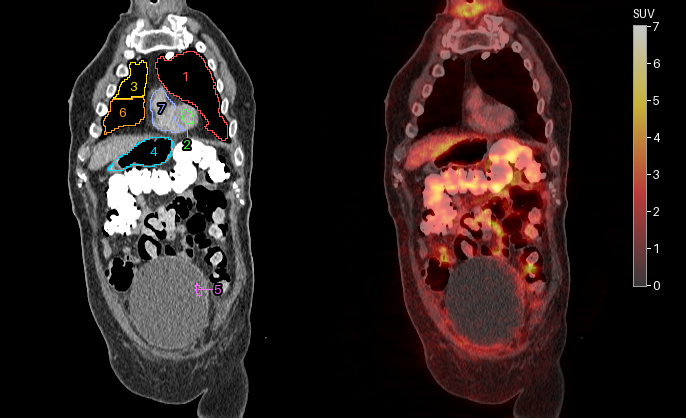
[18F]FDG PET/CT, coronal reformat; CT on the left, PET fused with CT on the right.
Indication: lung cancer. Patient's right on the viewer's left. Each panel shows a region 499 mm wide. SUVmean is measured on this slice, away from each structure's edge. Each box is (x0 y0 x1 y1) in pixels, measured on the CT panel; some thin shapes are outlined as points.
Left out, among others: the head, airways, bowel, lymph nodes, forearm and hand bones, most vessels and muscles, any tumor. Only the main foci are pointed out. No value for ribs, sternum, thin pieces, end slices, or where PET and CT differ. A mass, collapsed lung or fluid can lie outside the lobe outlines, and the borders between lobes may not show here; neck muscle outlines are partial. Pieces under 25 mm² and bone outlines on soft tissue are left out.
The plane lies in the front part of the trunk.
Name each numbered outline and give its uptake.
1: left upper lobe, SUVmean about 0.4, well below the liver
2: left ventricle, SUVmean about 1.4, below the liver
3: right upper lobe, SUVmean about 0.5, well below the liver
4: stomach, SUVmean about 0.7; in or next to it: peak SUV 4.4 in this picture
5: left iliac artery
6: right middle lobe, SUVmean about 0.3, well below the liver
7: right ventricle, SUVmean about 1.5, below the liver
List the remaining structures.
Liver: (88 137 147 170); SUVmean about 2.9
Myocardium: (174 101 199 128)
Left iliac vein: (195 302 198 305)
Left clavicle: (168 15 185 31); SUVmean about 1.4
Right clavicle: (135 21 142 31)
Sternum: (136 26 174 57)
Right ribs: (117 66 126 76) and (107 86 115 96) and (96 105 107 115) and (90 124 93 134)
Left ribs: (188 36 191 42) and (195 43 203 51) and (207 60 213 70) and (216 81 221 91) and (220 99 227 113) and (229 122 235 136) and (235 148 242 164)
There is a focus of increased uptake in the lower chest or upper abdomen, left of the midline (peak SUV 5.3 in this picture), at (188 148 205 160). Focal uptake in the lower neck or upper chest, near the midline, at (141 2 166 16): peak SUV 5.0 in this picture.
There is increased uptake outside the named organs at (117 186 126 198), (175 184 185 192), (209 264 218 271), (172 221 185 235), (191 174 196 185) and (145 182 159 186) (brightest of these: peak SUV 5.9 in this picture).